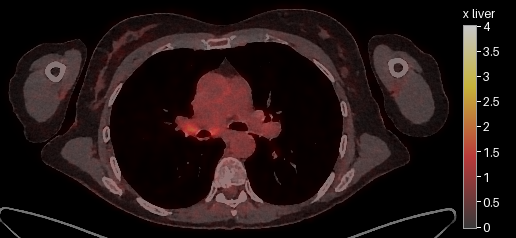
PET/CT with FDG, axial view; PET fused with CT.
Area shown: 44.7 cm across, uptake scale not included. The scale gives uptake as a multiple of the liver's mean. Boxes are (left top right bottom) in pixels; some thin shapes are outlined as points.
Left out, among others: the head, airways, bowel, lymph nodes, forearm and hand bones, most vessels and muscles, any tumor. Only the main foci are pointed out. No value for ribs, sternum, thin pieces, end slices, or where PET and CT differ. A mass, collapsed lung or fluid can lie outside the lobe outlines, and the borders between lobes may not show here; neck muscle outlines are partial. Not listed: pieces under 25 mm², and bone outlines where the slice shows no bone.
Chest.
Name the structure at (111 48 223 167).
Right upper lobe, mean uptake 0.1 times the liver's.
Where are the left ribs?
At (265 35 285 42) and (314 60 333 81) and (340 102 347 114) and (340 135 345 156) and (314 172 333 201) and (245 182 262 202).
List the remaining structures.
Sternum: (204 37 232 49)
Left deep back muscles: (239 202 268 219); mean uptake 0.3 times the liver's
Left scapula: (336 171 352 190)
Right humerus: (44 61 65 81); mean uptake 0.2 times the liver's
Aorta: (198 73 226 98) and (230 133 255 158); mean uptake 0.8 times the liver's
Vertebrae (parts of two levels): (215 157 245 186) and (240 191 245 198) and (218 193 223 198) and (216 197 245 207)
Left lower lobe: (246 125 341 204); mean uptake 0.1 times the liver's
Right ribs: (154 45 171 53) and (109 83 122 104) and (103 126 108 141) and (109 157 119 179) and (205 183 216 201) and (135 197 170 215)
Left humerus: (389 58 407 77); mean uptake 0.2 times the liver's
Right deep back muscles: (199 203 228 218); mean uptake 0.4 times the liver's
Pulmonary artery: (189 75 250 128) and (266 123 281 138); mean uptake 0.8 times the liver's
Right lower lobe: (120 139 225 207); mean uptake 0.1 times the liver's
Left upper lobe: (224 42 341 130); mean uptake 0.1 times the liver's
Right scapula: (103 179 120 193)